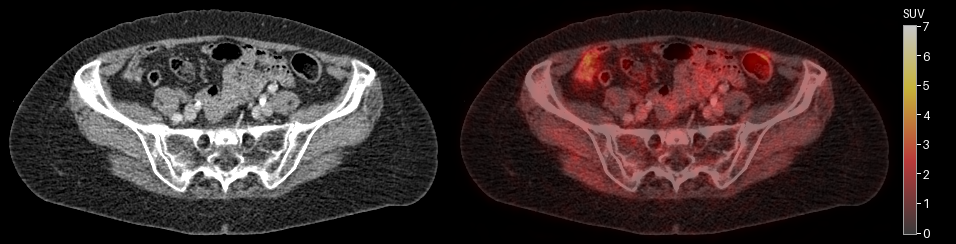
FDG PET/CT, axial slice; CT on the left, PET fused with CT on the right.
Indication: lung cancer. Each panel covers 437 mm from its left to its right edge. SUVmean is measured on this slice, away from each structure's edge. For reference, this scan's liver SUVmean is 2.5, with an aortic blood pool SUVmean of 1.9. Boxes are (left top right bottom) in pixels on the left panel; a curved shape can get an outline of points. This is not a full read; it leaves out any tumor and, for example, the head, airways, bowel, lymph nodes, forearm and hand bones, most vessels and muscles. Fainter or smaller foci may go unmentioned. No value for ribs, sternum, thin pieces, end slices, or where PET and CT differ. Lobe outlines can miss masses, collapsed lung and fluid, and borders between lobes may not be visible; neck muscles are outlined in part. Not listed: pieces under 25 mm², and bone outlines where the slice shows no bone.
Pelvic level.
[{"structure": "left iliac artery", "location": "(268 84 276 92)"}, {"structure": "right iliac artery", "location": "(171 113 181 122)"}, {"structure": "left iliac vein", "location": "(259 103 273 115)"}, {"structure": "right iliac vein", "location": "(184 106 195 119)"}, {"structure": "left paraspinal muscles", "location": "(233 181 260 199)", "uptake": "mean SUV 0.7"}, {"structure": "right paraspinal muscles", "location": "(190 180 220 200)", "uptake": "mean SUV 0.7"}, {"structure": "left gluteus maximus", "location": "outline 330,153 341,155 341,162 335,168 286,191 276,192 302,166", "uptake": "mean SUV 1.1"}, {"structure": "right gluteus maximus", "location": "(105 153 170 192)", "uptake": "mean SUV 1.4"}, {"structure": "left gluteus medius", "location": "outline 373,92 377,93 380,106 377,119 363,139 304,159 319,130 353,115", "uptake": "mean SUV 1.1"}, {"structure": "right gluteus medius", "location": "(76 109 146 160)", "uptake": "mean SUV 1.3"}, {"structure": "left iliopsoas muscle", "location": "(270 81 349 120)", "uptake": "mean SUV 0.8"}, {"structure": "right iliopsoas muscle", "location": "(107 87 181 123)", "uptake": "mean SUV 1.0"}, {"structure": "left iliac bone", "location": "outline 354,60 366,64 375,73 361,93 357,106 322,123 310,136 295,168 280,183 268,188 264,180 276,172 284,159 293,129 291,124 313,123 344,103 353,79", "uptake": "mean SUV 1.1"}, {"structure": "right iliac bone", "location": "outline 97,58 99,83 113,108 136,123 160,126 161,151 176,176 184,178 183,191 157,176 144,144 130,126 93,108 80,97 74,76 80,67", "uptake": "mean SUV 1.1"}, {"structure": "sacrum", "location": "(159 124 292 191)", "uptake": "mean SUV 1.1"}]